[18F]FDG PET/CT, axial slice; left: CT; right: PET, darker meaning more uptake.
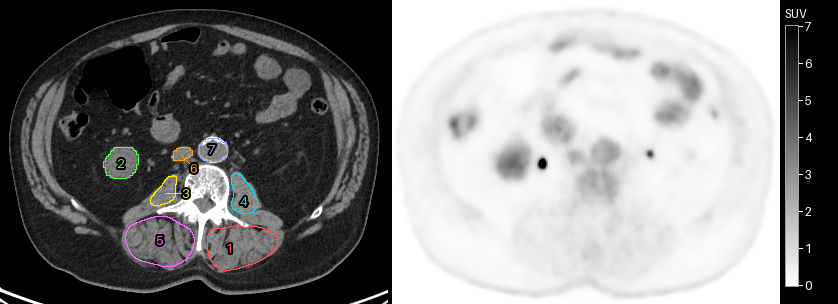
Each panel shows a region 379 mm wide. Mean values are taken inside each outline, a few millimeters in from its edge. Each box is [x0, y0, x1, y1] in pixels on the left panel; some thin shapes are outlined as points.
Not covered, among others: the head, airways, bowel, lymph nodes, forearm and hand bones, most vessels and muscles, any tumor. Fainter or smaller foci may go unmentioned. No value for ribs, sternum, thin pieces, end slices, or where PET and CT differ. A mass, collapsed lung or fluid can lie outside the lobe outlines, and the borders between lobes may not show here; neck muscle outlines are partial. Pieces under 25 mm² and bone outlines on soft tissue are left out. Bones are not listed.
The slice passes through the abdomen.
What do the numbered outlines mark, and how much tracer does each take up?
1: left deep back muscles, SUVmean 0.7
2: right kidney, SUVmean 3.4
3: right psoas, SUVmean 0.4
4: left psoas, SUVmean 0.5
5: right deep back muscles, SUVmean 0.6
6: inferior vena cava
7: aorta, SUVmean 2.2
Increased uptake in or close to the right kidney lies at [118, 161, 124, 166]; peak SUV 4.1 in this picture.
There is increased uptake at [146, 158, 154, 168] (peak above SUV 7, the top of the scale).